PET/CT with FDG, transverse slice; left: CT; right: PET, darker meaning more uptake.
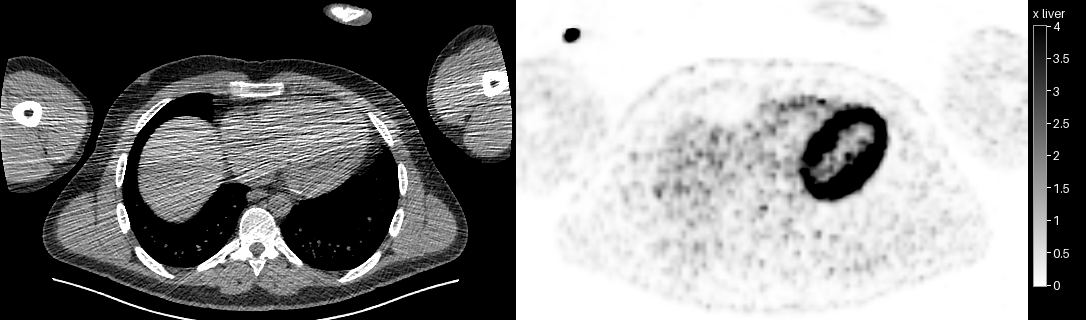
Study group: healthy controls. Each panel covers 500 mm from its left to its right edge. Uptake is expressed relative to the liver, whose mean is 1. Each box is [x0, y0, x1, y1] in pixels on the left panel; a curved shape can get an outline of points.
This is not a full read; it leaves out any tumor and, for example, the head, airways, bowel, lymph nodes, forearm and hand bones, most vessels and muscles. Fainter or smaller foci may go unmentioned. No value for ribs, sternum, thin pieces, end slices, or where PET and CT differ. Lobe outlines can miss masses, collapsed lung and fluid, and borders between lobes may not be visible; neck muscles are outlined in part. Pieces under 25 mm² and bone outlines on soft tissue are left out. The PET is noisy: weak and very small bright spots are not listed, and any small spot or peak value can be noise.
Level of the lung bases and upper abdomen.
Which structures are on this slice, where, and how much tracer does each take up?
Liver, [140, 118, 221, 216], mean uptake on this slice 1.1 times the whole liver's mean. The left lower lobe is at [281, 179, 398, 270], mean uptake 0.4 times the liver's. Right lower lobe [123, 148, 248, 267]: mean uptake 0.5 times the liver's. Right middle lobe, outline 192,93 212,95 211,121 194,115 176,115 155,127 140,149 132,149 140,131 156,111, mean uptake 0.1 times the liver's. Left upper lobe, [353, 147, 398, 189], mean uptake 0.2 times the liver's. Myocardium, outline 332,106 354,112 364,123 367,129 364,156 350,175 334,187 319,193 295,191 278,164 278,156 309,117, over 4 x liver, where the scale ends. Right atrium [223, 125, 271, 175]: mean uptake 1.1 times the liver's. Left ventricle, [288, 114, 357, 184], mean uptake 2.9 times the liver's. Right ventricle, [238, 97, 333, 158], mean uptake 1.2 times the liver's. Aorta, [269, 194, 291, 216], mean uptake 0.8 times the liver's. Inferior vena cava at [233, 171, 258, 184]. Left deep back muscles, [261, 262, 313, 290], mean uptake 0.3 times the liver's. The right deep back muscles are at [206, 263, 251, 287], mean uptake 0.2 times the liver's. Left humerus, [482, 70, 507, 96], mean uptake 0.2 times the liver's. Right humerus, [12, 101, 42, 127], mean uptake 0.2 times the liver's. Sternum at [240, 82, 282, 96]. Vertebrae (parts of two levels), [231, 208, 277, 259] and [251, 260, 263, 275], mean uptake 0.5 times the liver's. Right ribs: [135, 99, 170, 131] and [117, 154, 126, 185] and [117, 203, 128, 232] and outline 235,239 238,239 238,246 220,263 208,269 196,270 201,263 and outline 137,246 173,278 160,275 144,264 135,250. Left ribs: [368, 112, 393, 144] and [398, 163, 407, 193] and [389, 209, 402, 235] and [276, 236, 301, 264] and outline 377,253 379,253 379,258 367,272 361,273 356,278 348,281 340,281 341,277 347,276 352,269 367,262.
Focal uptake beside the right arm, where the CT shows air, at [47, 28, 64, 42]: peak over 4 x liver, where the scale ends. Uptake in or beside an arm can be tracer in a vein, in tubing or on the skin.